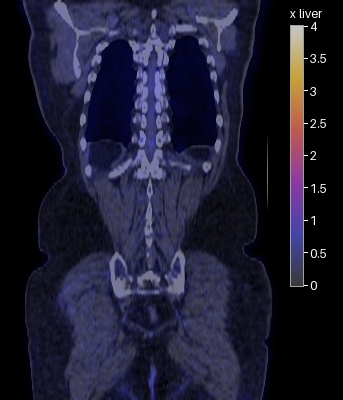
[18F]FDG PET/CT, coronal reformat; fused image.
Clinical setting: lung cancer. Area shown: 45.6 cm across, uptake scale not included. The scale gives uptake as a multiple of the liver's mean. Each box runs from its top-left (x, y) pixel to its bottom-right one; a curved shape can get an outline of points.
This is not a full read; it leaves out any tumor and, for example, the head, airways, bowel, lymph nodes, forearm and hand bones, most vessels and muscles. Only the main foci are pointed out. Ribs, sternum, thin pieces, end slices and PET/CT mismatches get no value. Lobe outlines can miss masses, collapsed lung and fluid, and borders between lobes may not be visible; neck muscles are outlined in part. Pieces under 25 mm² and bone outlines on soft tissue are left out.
The plane lies in the back part of the trunk.
| Structure | Location | Uptake |
|---|---|---|
| left lower lobe | (166, 37) to (214, 149) | mean uptake 0.2 times the liver's |
| right lower lobe | (87, 50) to (135, 146) | mean uptake 0.3 times the liver's |
| left upper lobe | (186, 37) to (193, 40) | - |
| right upper lobe | (107, 44) to (129, 52) | - |
| left deep back muscles | (153, 172) to (198, 271) and (157, 12) to (176, 40) | mean uptake 0.3 times the liver's |
| right deep back muscles | (98, 178) to (146, 274) and (127, 12) to (150, 40) | mean uptake 0.3 times the liver's |
| left gluteus maximus | (169, 253) to (236, 399) | mean uptake 0.2 times the liver's |
| right gluteus maximus | (62, 253) to (130, 399) | mean uptake 0.3 times the liver's |
| left ilium | (171, 250) to (184, 290) | mean uptake 0.4 times the liver's |
| right ilium | (110, 253) to (125, 290) | mean uptake 0.4 times the liver's |
| sacrum | (137, 272) to (161, 293) and (119, 275) to (132, 296) and (165, 275) to (179, 293) | mean uptake 0.2 times the liver's |
| left scapula | outline (233, 9) (235, 9) (236, 15) (230, 24) (227, 24) (221, 31) (218, 52) (217, 28) (210, 21) (209, 24) (201, 24) (197, 19) (219, 19) (220, 22) (221, 19) (226, 19) | - |
| right scapula | outline (58, 0) (66, 6) (66, 11) (74, 28) (77, 28) (78, 31) (90, 31) (91, 28) (95, 28) (91, 33) (82, 33) (78, 37) (75, 53) (77, 65) (80, 69) (78, 77) (75, 74) (73, 65) (76, 34) (73, 28) (59, 15) (55, 5) and (99, 28) to (105, 33) | mean uptake 0.4 times the liver's |
| vertebrae (parts of 15 levels) | (152, 9) to (155, 18) and (151, 25) to (154, 33) and (169, 25) to (173, 33) and (147, 34) to (161, 46) and (138, 44) to (151, 55) and (155, 44) to (167, 52) and (144, 53) to (147, 65) and (158, 53) to (161, 65) and (142, 72) to (146, 83) and (155, 72) to (159, 86) and (141, 87) to (147, 102) and (155, 87) to (161, 99) and (142, 103) to (146, 111) and (155, 103) to (160, 111) and (141, 116) to (146, 127) and (156, 116) to (160, 127) and (138, 131) to (144, 146) and (156, 131) to (162, 146) and (133, 150) to (165, 177) and (133, 169) to (138, 177) and (160, 169) to (165, 177) and (147, 178) to (151, 196) and (147, 203) to (151, 218) and (144, 219) to (151, 233) and (147, 237) to (151, 246) | mean uptake 0.4 times the liver's |
| right ribs | (130, 41) to (137, 49) and (97, 44) to (106, 52) and (134, 53) to (141, 61) and (92, 56) to (99, 65) and (137, 66) to (141, 80) and (88, 75) to (95, 83) and (137, 84) to (141, 93) and (84, 91) to (88, 102) and (136, 97) to (140, 108) and (81, 112) to (84, 124) and (134, 112) to (139, 121) and (133, 134) to (137, 140) and (81, 137) to (85, 149) and outline (127, 159) (130, 159) (130, 161) (128, 162) (128, 165) (126, 166) (124, 171) (122, 171) (121, 174) (116, 174) (115, 177) (110, 177) (110, 172) (113, 172) (114, 169) (118, 168) (118, 166) (122, 166) (123, 162) (126, 162) and (85, 166) to (90, 174) | - |
| left ribs | (176, 25) to (192, 30) and (199, 37) to (207, 46) and (168, 41) to (174, 46) and (163, 53) to (168, 65) and (207, 56) to (214, 65) and (160, 69) to (164, 80) and (211, 72) to (216, 80) and (161, 84) to (164, 93) and (215, 91) to (218, 102) and (162, 97) to (167, 108) and (162, 112) to (168, 121) and (217, 116) to (222, 127) and (165, 134) to (169, 140) and (215, 141) to (220, 152) and (204, 162) to (210, 171) and (178, 162) to (189, 168) | - |